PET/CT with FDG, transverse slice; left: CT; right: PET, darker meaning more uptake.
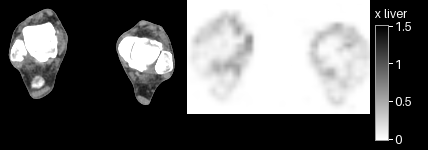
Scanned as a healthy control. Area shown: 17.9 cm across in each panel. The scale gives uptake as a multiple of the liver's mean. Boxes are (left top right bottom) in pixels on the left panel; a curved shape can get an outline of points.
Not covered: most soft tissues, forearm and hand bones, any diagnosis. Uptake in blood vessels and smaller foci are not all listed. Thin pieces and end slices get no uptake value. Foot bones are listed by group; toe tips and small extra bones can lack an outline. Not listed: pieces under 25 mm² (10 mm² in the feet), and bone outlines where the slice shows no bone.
Ankle or foot level.
Structures:
- Left fibula: (154 50 172 73); mean uptake 0.2 times the liver's
- Right fibula: (11 40 27 60); mean uptake 0.1 times the liver's
- Left tibia: outline 128,36 136,37 130,52 130,60 135,64 151,66 148,70 140,71 130,66 121,55 119,45 and (155 41 163 51)
- Left tarsal bones: (130 37 160 65); mean uptake 0.1 times the liver's
- Right tarsal bones: (22 23 58 64) and (35 82 41 87); mean uptake 0.2 times the liver's